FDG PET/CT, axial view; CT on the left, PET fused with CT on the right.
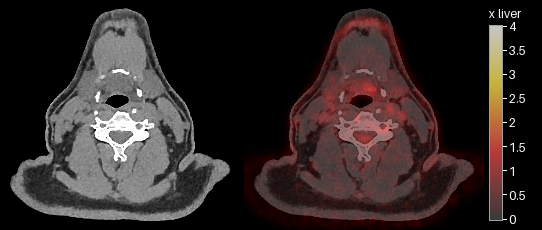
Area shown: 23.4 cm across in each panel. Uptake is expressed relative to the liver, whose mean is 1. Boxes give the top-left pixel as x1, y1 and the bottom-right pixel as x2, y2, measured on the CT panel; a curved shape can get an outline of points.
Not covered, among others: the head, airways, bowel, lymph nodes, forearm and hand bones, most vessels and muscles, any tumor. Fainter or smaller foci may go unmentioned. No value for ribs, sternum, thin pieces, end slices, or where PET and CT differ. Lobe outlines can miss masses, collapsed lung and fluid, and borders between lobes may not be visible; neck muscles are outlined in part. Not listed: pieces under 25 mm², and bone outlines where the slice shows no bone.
Level of the middle cervical spine.
[{"structure": "cervical vertebra", "location": "outline 116,113 127,114 135,125 135,130 108,131 108,138 116,145 124,145 136,133 148,134 145,141 133,142 125,148 125,159 119,155 114,159 113,148 107,142 97,141 93,135 96,128 90,127 98,119 102,130 and x1=143 y1=122 x2=153 y2=127", "uptake": "mean uptake 0.6 times the liver's"}]